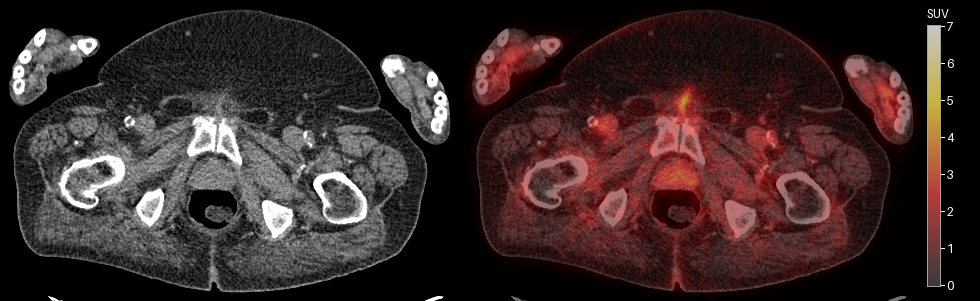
PET/CT with FDG, axial slice; left: CT; right: fused PET/CT.
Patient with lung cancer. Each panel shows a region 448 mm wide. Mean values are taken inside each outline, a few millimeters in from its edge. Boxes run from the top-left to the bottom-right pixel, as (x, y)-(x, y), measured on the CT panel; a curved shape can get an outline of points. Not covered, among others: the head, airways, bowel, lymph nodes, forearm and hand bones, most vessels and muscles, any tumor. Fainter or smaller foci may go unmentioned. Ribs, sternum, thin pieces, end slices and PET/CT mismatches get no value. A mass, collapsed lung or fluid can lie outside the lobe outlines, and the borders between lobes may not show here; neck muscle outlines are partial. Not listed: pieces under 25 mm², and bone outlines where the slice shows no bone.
The slice passes through the pelvis.
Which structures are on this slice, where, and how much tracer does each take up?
Structures:
- Right femoral artery: (125, 116)-(133, 126)
- Left femoral vein: (287, 130)-(297, 141)
- Right femoral vein: (136, 116)-(153, 132); mean SUV 2.5
- Left gluteus maximus: (230, 225)-(380, 275); mean SUV 0.8
- Right gluteus maximus: (42, 207)-(187, 266); mean SUV 0.8
- Left iliopsoas muscle: (319, 148)-(340, 169); mean SUV 0.8
- Right iliopsoas muscle: (94, 125)-(116, 147); mean SUV 0.9
- Left ischium: (262, 200)-(292, 238); mean SUV 1.2
- Left body of the pubic bone: (218, 120)-(241, 166); mean SUV 1.6
- Right pubis: (187, 116)-(215, 156); mean SUV 1.8
- Right ischium: (136, 190)-(163, 226); mean SUV 1.2
- Left femur: (313, 171)-(366, 223); mean SUV 0.7
- Right femur: (59, 155)-(125, 208); mean SUV 0.8